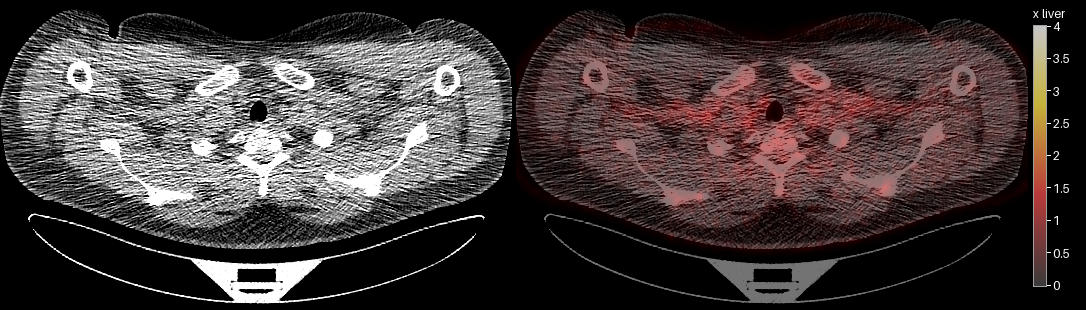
18F-FDG PET/CT, axial view; CT on the left, PET fused with CT on the right.
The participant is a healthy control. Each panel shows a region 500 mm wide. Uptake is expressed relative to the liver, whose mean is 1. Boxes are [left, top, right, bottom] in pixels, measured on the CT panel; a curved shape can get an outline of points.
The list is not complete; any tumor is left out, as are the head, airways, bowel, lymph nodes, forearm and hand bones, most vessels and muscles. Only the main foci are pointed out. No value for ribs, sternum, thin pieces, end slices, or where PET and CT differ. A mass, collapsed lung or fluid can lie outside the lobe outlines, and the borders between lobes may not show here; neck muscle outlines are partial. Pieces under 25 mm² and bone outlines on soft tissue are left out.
Level of the thoracic inlet.
| Structure | Location | Uptake |
|---|---|---|
| left paraspinal muscles | [271, 167, 299, 198] | about 0.4 x liver |
| right paraspinal muscles | [226, 168, 257, 200] | about 0.4 x liver |
| left clavicle | [275, 63, 314, 89] | about 0.8 x liver |
| right clavicle | [195, 66, 238, 95] | about 0.7 x liver |
| left humerus | [434, 64, 459, 96] | about 0.4 x liver |
| right humerus | [67, 60, 92, 91] | about 0.4 x liver |
| left scapula | outline 419,122 426,125 426,139 413,146 383,178 378,193 367,195 334,177 332,181 331,174 340,179 352,178 391,166 401,154 407,134 | about 0.6 x liver |
| right scapula | outline 103,139 118,143 122,162 137,178 162,189 190,195 152,204 147,200 144,187 123,169 112,153 104,151 100,144 | about 0.5 x liver |
| vertebra | [244, 130, 280, 152] and outline 278,153 288,157 271,168 265,184 267,192 261,195 260,176 256,170 241,163 238,156 247,156 255,164 265,165 273,161 | about 0.9 x liver |
| right rib | [231, 135, 241, 142] and [192, 141, 214, 155] | - |
| left rib | [313, 130, 331, 146] | - |